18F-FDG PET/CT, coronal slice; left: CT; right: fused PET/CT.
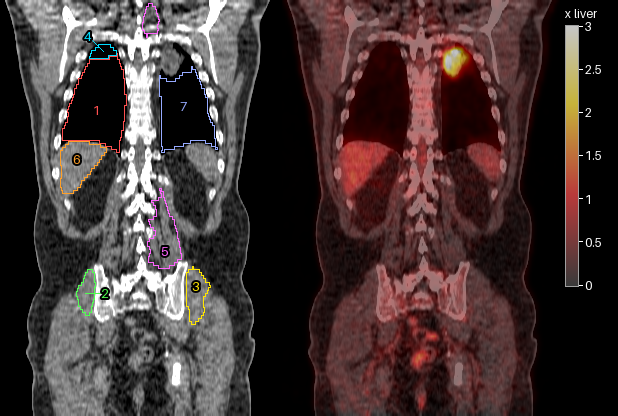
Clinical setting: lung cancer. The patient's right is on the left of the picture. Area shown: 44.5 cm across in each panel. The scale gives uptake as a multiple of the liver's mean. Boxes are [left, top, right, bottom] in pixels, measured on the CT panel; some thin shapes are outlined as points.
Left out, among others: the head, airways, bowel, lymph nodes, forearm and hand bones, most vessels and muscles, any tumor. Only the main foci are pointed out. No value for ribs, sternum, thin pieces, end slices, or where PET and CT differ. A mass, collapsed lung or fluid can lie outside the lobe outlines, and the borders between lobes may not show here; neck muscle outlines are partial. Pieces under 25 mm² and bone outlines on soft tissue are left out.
The plane lies in the back part of the trunk.
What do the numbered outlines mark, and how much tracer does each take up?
1: right lower lobe, mean uptake 0.3 times the liver's
2: right gluteus medius, mean uptake 0.3 times the liver's
3: left gluteus medius, mean uptake 0.3 times the liver's
4: right upper lobe
5: left deep back muscles, mean uptake 0.3 times the liver's
6: liver, here 1.0 times the whole liver's mean
7: left lower lobe, mean uptake 0.2 times the liver's
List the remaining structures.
Spleen: [186, 144, 218, 180]; mean uptake 0.7 times the liver's
Right deep back muscles: [100, 213, 134, 274] and [118, 6, 135, 37]; mean uptake 0.3 times the liver's
Left gluteus maximus: [197, 300, 233, 415]; mean uptake 0.3 times the liver's
Right gluteus maximus: [46, 294, 88, 415] and [93, 382, 106, 396] and [84, 372, 87, 374]; mean uptake 0.3 times the liver's
Left ilium: [166, 263, 187, 318]; mean uptake 0.5 times the liver's
Left ischium: [172, 363, 180, 384]
Left hip bone: [166, 353, 168, 356]
Right ilium: [94, 263, 111, 321]; mean uptake 0.6 times the liver's
Sacrum: [111, 282, 131, 315] and [147, 275, 168, 312] and [128, 294, 149, 309]; mean uptake 0.6 times the liver's
Left scapula: outline 210,0 226,0 208,34 215,80 212,74 207,38 204,37 200,30 180,30 180,25 184,25 185,28 188,25 191,28 200,28 201,25 204,25 208,18; mean uptake 0.3 times the liver's
Right scapula: outline 62,0 67,0 66,5 69,12 72,13 77,22 92,22 95,19 95,24 92,24 88,30 87,27 73,27 70,31 66,41 66,62 60,80 60,66 67,33 67,28 62,18 64,8; mean uptake 0.4 times the liver's
Vertebrae (parts of 17 levels): [136, 0, 141, 5] and [137, 16, 140, 24] and [135, 28, 141, 40] and [120, 34, 157, 49] and [142, 47, 148, 58] and [128, 50, 133, 58] and [130, 66, 148, 83] and [130, 84, 149, 96] and [130, 97, 150, 112] and [128, 113, 151, 127] and [129, 128, 150, 143] and [128, 147, 133, 162] and [145, 147, 151, 162] and [128, 163, 137, 190] and [140, 163, 155, 190] and [121, 185, 129, 199] and [150, 188, 156, 196] and [131, 194, 149, 215] and [125, 206, 130, 215] and [150, 206, 154, 215] and [133, 216, 144, 230] and [147, 228, 149, 234] and [136, 238, 144, 252] and [137, 256, 145, 268] and [125, 272, 141, 284] and [143, 272, 156, 281]; mean uptake 0.7 times the liver's
Right ribs: [87, 31, 119, 40] and [120, 50, 124, 55] and [76, 53, 86, 62] and [125, 66, 129, 74] and [70, 72, 80, 80] and [126, 81, 129, 87] and [64, 91, 71, 99] and [59, 109, 66, 121] and [125, 131, 128, 137] and [54, 134, 60, 149] and [122, 150, 127, 159] and [52, 169, 58, 180] and [117, 175, 124, 180] and [65, 200, 69, 209]
Left ribs: [158, 34, 190, 46] and [151, 50, 158, 55] and [192, 53, 201, 65] and [148, 63, 154, 71] and [199, 72, 207, 80] and [149, 78, 152, 87] and [206, 88, 213, 99] and [210, 106, 217, 121] and [216, 131, 222, 143] and [152, 131, 155, 137] and [153, 153, 159, 159] and [219, 160, 223, 171] and [159, 175, 167, 184] and [210, 188, 215, 199]
Focal uptake in the chest, left of the midline, next to the left lower lobe, at [161, 47, 186, 77]: peak above 3 times the liver's mean, the top of the scale.